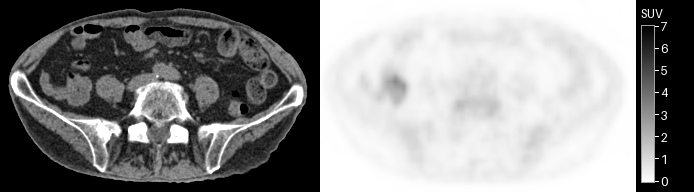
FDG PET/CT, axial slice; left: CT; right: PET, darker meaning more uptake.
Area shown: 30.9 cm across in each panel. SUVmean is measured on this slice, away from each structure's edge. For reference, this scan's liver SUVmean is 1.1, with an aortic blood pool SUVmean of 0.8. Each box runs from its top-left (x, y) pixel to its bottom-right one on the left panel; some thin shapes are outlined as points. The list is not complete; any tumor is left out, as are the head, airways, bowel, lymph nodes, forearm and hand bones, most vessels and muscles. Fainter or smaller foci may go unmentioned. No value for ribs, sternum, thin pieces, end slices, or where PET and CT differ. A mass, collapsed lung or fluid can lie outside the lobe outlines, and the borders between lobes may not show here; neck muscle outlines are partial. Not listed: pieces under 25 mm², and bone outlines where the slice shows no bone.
The slice passes through the pelvis.
[{"structure": "left common iliac artery", "location": "(164, 68) to (180, 80)"}, {"structure": "right common iliac artery", "location": "(154, 65) to (165, 77)"}, {"structure": "right common iliac vein", "location": "(127, 78) to (143, 90)"}, {"structure": "left deep back muscles", "location": "(164, 148) to (200, 178)", "uptake": "SUVmean 0.5"}, {"structure": "right deep back muscles", "location": "(112, 144) to (153, 178)", "uptake": "SUVmean 0.4"}, {"structure": "left gluteus medius", "location": "outline (286, 108) (291, 110) (288, 117) (273, 129) (244, 144) (231, 157) (224, 155) (227, 145) (237, 134) (268, 121)", "uptake": "SUVmean 0.4"}, {"structure": "right gluteus medius", "location": "outline (24, 102) (36, 105) (76, 130) (85, 139) (90, 155) (84, 157) (56, 130) (41, 123) (26, 109)", "uptake": "SUVmean 0.5"}, {"structure": "left psoas", "location": "(194, 78) to (217, 104)", "uptake": "SUVmean 0.7"}, {"structure": "left iliacus", "location": "(231, 118) to (251, 123)"}, {"structure": "right psoas", "location": "(97, 76) to (123, 100)", "uptake": "SUVmean 0.6"}, {"structure": "left ilium", "location": "outline (294, 84) (302, 85) (300, 103) (235, 132) (223, 147) (219, 167) (207, 172) (207, 150) (217, 124) (242, 125) (256, 121) (273, 110)", "uptake": "SUVmean 0.8"}, {"structure": "right ilium", "location": "outline (15, 70) (25, 74) (29, 87) (44, 104) (72, 119) (99, 121) (108, 153) (103, 172) (95, 166) (91, 145) (77, 127) (15, 92) (10, 84) (10, 76)", "uptake": "SUVmean 0.8"}, {"structure": "sacrum", "location": "(100, 119) to (120, 138) and (198, 124) to (216, 138)"}, {"structure": "vertebra", "location": "(131, 82) to (190, 123) and (132, 125) to (146, 141) and (169, 127) to (183, 143)", "uptake": "SUVmean 1.2"}]